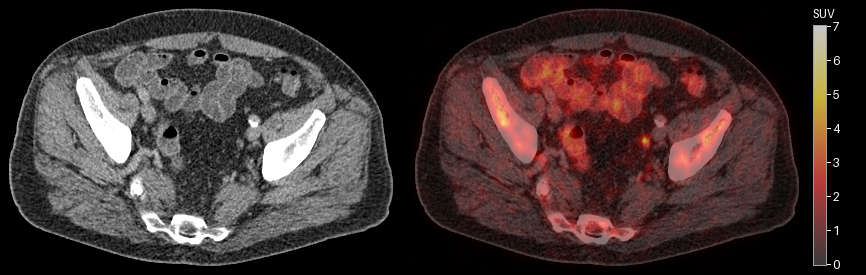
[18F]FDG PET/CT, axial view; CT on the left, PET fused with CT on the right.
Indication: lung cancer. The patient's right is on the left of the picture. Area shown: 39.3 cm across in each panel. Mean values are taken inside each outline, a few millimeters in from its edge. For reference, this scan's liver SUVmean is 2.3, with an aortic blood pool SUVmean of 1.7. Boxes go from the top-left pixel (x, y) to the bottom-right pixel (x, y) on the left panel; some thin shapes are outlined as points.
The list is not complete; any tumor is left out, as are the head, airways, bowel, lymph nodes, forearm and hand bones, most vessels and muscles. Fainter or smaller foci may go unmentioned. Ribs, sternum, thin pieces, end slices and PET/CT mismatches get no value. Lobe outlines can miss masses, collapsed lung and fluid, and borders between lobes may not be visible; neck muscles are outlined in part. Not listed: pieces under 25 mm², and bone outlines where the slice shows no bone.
Pelvis.
On this slice:
- Left iliac artery: (249, 115) to (259, 126)
- Right iliac artery: (137, 89) to (149, 102)
- Left iliac vein: (246, 126) to (260, 140)
- Right iliac vein: (141, 101) to (154, 122)
- Left gluteus maximus: outline (354, 189) (357, 189) (356, 202) (337, 219) (270, 235) (242, 248) (227, 245) (230, 236) (269, 210) (297, 206) (318, 196); mean SUV 0.5
- Right gluteus maximus: (36, 155) to (142, 240); mean SUV 0.6
- Left gluteus medius: outline (352, 116) (359, 116) (365, 124) (356, 188) (293, 199) (270, 199) (273, 193) (316, 173) (337, 154) (341, 146) (341, 130); mean SUV 0.6
- Right gluteus medius: (36, 84) to (79, 163); mean SUV 0.8
- Left gluteus minimus: outline (337, 115) (345, 115) (348, 120) (333, 148) (305, 175) (295, 179) (294, 173) (317, 148) (327, 124); mean SUV 0.6
- Right gluteus minimus: outline (61, 76) (69, 79) (80, 111) (105, 155) (87, 149) (67, 120) (58, 85); mean SUV 0.7
- Left iliopsoas muscle: outline (324, 90) (333, 101) (329, 108) (315, 109) (302, 125) (283, 137) (274, 140) (264, 137) (261, 127) (270, 115) (300, 106); mean SUV 0.9
- Right iliopsoas muscle: outline (81, 63) (88, 64) (113, 89) (136, 98) (136, 115) (131, 122) (120, 122) (110, 112) (89, 79) (78, 71); mean SUV 0.9
- Left pelvic bone: (262, 111) to (326, 180); mean SUV 2.1
- Right pelvic bone: (76, 77) to (131, 162) and (130, 180) to (140, 193); mean SUV 2.4
- Sacrum: (142, 214) to (227, 243); mean SUV 1.6